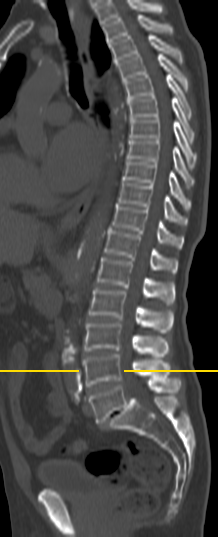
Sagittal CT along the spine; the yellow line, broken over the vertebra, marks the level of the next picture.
The line crosses the L4 vertebral body.
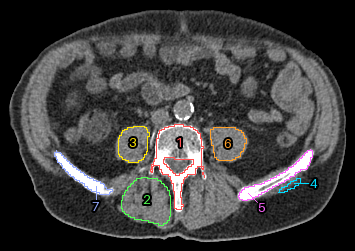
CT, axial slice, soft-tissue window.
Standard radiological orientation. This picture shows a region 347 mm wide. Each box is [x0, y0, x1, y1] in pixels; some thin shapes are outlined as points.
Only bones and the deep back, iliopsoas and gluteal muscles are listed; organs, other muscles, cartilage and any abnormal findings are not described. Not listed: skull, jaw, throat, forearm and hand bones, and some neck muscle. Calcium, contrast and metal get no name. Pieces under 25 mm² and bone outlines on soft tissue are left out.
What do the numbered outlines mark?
1: L4 vertebra
2: right deep back muscles
3: right psoas
4: left gluteus medius
5: left ilium
6: left psoas
7: right ilium
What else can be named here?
Left deep back muscles: [185, 178, 235, 226]